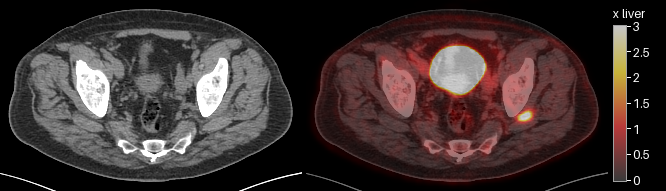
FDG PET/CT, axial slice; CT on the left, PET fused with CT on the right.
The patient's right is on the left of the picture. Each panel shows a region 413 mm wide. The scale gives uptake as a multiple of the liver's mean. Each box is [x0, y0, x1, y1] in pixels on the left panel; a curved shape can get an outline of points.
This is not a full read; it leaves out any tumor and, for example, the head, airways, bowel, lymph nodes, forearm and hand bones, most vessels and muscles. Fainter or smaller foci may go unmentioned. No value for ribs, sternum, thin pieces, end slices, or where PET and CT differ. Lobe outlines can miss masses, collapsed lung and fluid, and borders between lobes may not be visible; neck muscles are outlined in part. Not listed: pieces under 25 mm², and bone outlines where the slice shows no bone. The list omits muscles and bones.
The slice passes through the pelvis.
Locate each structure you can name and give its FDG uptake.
Anatomy and uptake:
Bladder: [136, 74, 162, 91] and [139, 43, 152, 68]; peak above the display maximum of 3 x liver
Left external iliac artery: [187, 64, 191, 85]
Right external iliac or femoral artery: [104, 51, 112, 59]
Left external iliac vein: [175, 68, 187, 92]; about 0.9 x liver
Right external iliac or femoral vein: [111, 58, 123, 78]; about 0.9 x liver
Increased uptake in or close to the bladder lies at [124, 46, 179, 94]; peak above the display maximum of 3 x liver. The bladder's area of uptake on PET is larger than its outline on the CT.
Focal uptake at the edge of the left gluteus medius, at [213, 111, 224, 120]: peak above the display maximum of 3 x liver.